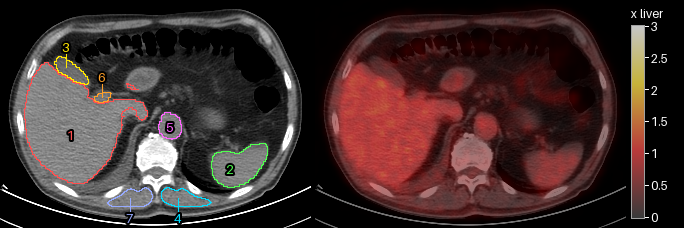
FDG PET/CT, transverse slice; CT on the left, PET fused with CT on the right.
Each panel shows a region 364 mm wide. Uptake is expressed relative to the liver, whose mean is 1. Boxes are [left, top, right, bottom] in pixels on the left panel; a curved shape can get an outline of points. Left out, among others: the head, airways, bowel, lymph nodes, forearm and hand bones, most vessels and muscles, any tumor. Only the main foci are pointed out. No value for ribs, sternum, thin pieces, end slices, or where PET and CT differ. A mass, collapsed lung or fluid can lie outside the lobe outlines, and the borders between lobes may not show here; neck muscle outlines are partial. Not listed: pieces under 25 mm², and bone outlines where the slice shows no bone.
Abdominal level.
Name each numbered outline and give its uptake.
1: liver, mean uptake on this slice 1.0 times the whole liver's mean
2: spleen, mean uptake 0.6 times the liver's
3: gallbladder, mean uptake 0.4 times the liver's
4: left deep back muscles, mean uptake 0.3 times the liver's
5: aorta, mean uptake 0.8 times the liver's
6: portal and splenic vein
7: right deep back muscles, mean uptake 0.3 times the liver's
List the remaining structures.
Left lower lobe: [186, 175, 210, 190]
Pancreas: [173, 85, 180, 93] and [185, 87, 189, 91]
Stomach: [127, 67, 160, 89] and [202, 108, 224, 127]; mean uptake 0.6 times the liver's
Inferior vena cava: [122, 108, 135, 115]
Vertebra: [137, 142, 176, 170] and [143, 176, 173, 192]
Right ribs: [28, 61, 35, 77] and [17, 112, 23, 133] and [55, 183, 76, 196] and [105, 186, 123, 196]
Left ribs: [284, 72, 290, 88] and [282, 125, 292, 149] and [187, 182, 201, 193] and [230, 187, 251, 198]